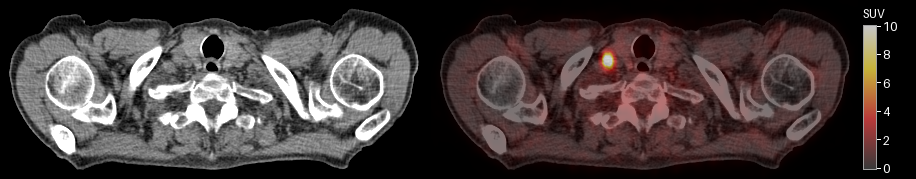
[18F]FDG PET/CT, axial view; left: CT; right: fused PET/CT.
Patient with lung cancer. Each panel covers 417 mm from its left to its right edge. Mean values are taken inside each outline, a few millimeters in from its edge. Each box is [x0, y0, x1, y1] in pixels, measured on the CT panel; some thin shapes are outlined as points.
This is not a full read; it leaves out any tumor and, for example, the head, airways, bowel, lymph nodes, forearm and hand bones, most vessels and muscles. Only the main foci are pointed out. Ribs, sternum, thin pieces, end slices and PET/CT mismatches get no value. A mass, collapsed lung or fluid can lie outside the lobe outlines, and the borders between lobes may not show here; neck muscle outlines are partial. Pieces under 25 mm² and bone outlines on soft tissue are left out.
The slice passes through the thoracic inlet.
Left lobe of the thyroid at [223, 37, 239, 67]. The right lobe of the thyroid is at [185, 35, 203, 68]. The left paraspinal muscles are at [217, 124, 247, 151], mean SUV 1.0. Right paraspinal muscles, [176, 124, 206, 150], mean SUV 0.9. Left clavicle outline 264,56 280,63 291,74 311,119 302,117 289,101: mean SUV 0.6. The right clavicle is at [128, 48, 160, 95], mean SUV 0.4. The left humerus is at [330, 54, 383, 111], mean SUV 0.3. Right humerus, [45, 56, 94, 113], mean SUV 0.3. The left scapula is at [308, 87, 343, 121] and [356, 110, 388, 139], mean SUV 0.5. Right scapula, [71, 94, 116, 123] and [49, 124, 74, 152], mean SUV 0.5. Vertebrae (parts of three levels) [204, 74, 224, 80] and [188, 84, 236, 131] and [171, 109, 192, 128] and [236, 115, 253, 128]: mean SUV 1.4. The right ribs are at [150, 83, 193, 98] and [160, 114, 171, 123]. Left rib: [235, 86, 272, 102].
A focus of increased uptake lies in the lower neck, right of the midline, next to the right lobe of the thyroid, at [169, 50, 184, 71]; peak above the display maximum of SUV 10.